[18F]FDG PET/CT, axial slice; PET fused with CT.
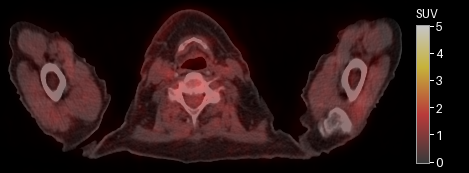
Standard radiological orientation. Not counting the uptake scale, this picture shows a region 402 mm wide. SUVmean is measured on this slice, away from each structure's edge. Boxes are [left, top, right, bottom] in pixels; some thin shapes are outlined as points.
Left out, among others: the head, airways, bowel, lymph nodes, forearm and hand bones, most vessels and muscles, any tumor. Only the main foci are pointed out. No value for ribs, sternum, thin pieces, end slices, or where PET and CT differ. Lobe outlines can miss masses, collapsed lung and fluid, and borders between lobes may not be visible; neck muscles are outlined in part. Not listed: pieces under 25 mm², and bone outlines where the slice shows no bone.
The slice passes through the middle of the neck.
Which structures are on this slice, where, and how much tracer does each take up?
Left clavicle: [319, 121, 325, 135]. Left humerus [341, 59, 365, 103]: mean SUV 0.6. Right humerus, [41, 64, 65, 102], mean SUV 0.5. Left scapula, [325, 108, 352, 133], mean SUV 0.4. The cervical vertebrae (parts of two levels) are at [185, 73, 201, 81] and outline 201,79 210,81 207,86 211,90 223,87 218,91 220,100 205,104 193,123 184,105 168,98 168,88 178,90 179,82 184,81 187,87 198,87.